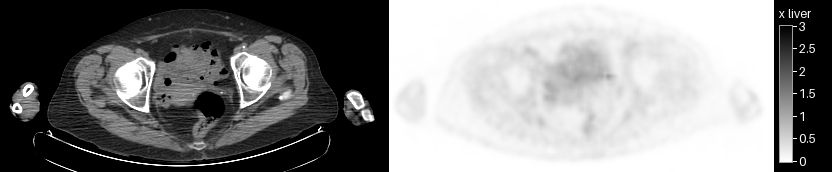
[18F]FDG PET/CT, transverse slice; left: CT; right: PET, darker meaning more uptake.
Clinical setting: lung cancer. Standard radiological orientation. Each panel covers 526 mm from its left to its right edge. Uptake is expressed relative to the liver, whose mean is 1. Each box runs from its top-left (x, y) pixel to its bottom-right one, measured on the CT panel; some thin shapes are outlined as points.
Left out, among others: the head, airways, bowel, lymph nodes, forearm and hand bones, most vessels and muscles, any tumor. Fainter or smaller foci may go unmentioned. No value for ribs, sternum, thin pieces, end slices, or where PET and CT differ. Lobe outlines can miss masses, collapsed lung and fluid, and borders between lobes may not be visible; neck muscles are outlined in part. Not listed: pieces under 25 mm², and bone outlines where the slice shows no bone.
Pelvic level.
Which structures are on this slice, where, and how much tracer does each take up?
On this slice:
Left external iliac or femoral artery: (241, 43) to (246, 48)
Right external iliac or femoral artery: (136, 49) to (141, 53)
Left external iliac or femoral vein: (234, 46) to (241, 54)
Right external iliac or femoral vein: (142, 52) to (148, 58)
Left gluteus maximus: outline (300, 96) (304, 98) (303, 104) (290, 115) (236, 142) (227, 145) (218, 144) (220, 137) (236, 124); mean uptake 0.2 times the liver's
Right gluteus maximus: outline (91, 108) (111, 112) (137, 125) (164, 133) (175, 140) (181, 148) (175, 150) (148, 145) (120, 136) (101, 125) (92, 115); mean uptake 0.3 times the liver's
Left gluteus medius: (291, 63) to (302, 85)
Right gluteus medius: (76, 69) to (100, 105); mean uptake 0.4 times the liver's
Left gluteus minimus: (273, 58) to (289, 90)
Right gluteus minimus: outline (99, 69) (102, 72) (102, 81) (114, 93) (118, 99) (117, 101) (111, 100) (103, 93) (97, 91) (96, 74)
Left iliopsoas: (247, 40) to (270, 54); mean uptake 0.3 times the liver's
Right iliopsoas: (109, 46) to (136, 60); mean uptake 0.4 times the liver's
Left hip bone around the acetabulum: (231, 52) to (269, 107); mean uptake 0.3 times the liver's
Right hip bone around the acetabulum: (119, 57) to (154, 112); mean uptake 0.4 times the liver's
Coccyx or lowest sacrum: (192, 142) to (204, 149)
Left femur: (243, 58) to (271, 87) and (281, 93) to (288, 98); mean uptake 0.1 times the liver's
Right femur: (114, 65) to (141, 93); mean uptake 0.2 times the liver's